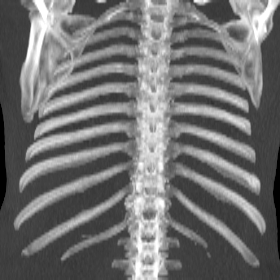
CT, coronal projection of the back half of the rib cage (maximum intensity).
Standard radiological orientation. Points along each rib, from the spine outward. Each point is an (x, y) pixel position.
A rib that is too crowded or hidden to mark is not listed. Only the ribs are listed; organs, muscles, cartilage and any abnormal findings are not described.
Right rib 1: (131, 4) (109, 11)
Right rib 2: (129, 15) (107, 22)
Right rib 3: (126, 30) (105, 34)
Right rib 4: (125, 50) (104, 53) (82, 59)
Right rib 5: (124, 67) (103, 69) (82, 76)
Right rib 6: (123, 87) (102, 89) (81, 96)
Right rib 7: (123, 107) (102, 109) (81, 115)
Right rib 8: (122, 125) (101, 130) (80, 135)
Right rib 9: (122, 146) (101, 151) (79, 158)
Right rib 10: (121, 167) (99, 176) (78, 185)
Right rib 11: (119, 195) (98, 209) (77, 220)
Right rib 12: (118, 227) (97, 237) (76, 247)
Left rib 1: (188, 10)
Left rib 2: (186, 19) (207, 23)
Left rib 3: (184, 35) (205, 34)
Left rib 4: (183, 51) (204, 51) (224, 56)
Left rib 5: (182, 70) (203, 69) (223, 75)
Left rib 6: (181, 88) (202, 89) (223, 95)
Left rib 7: (181, 108) (202, 110) (222, 115)
Left rib 8: (180, 128) (201, 132) (222, 141)
Left rib 9: (180, 148) (201, 155) (221, 165)
Left rib 10: (179, 168) (199, 179) (219, 191)
Left rib 11: (177, 194) (198, 211) (218, 224)
Left rib 12: (176, 225) (197, 238)